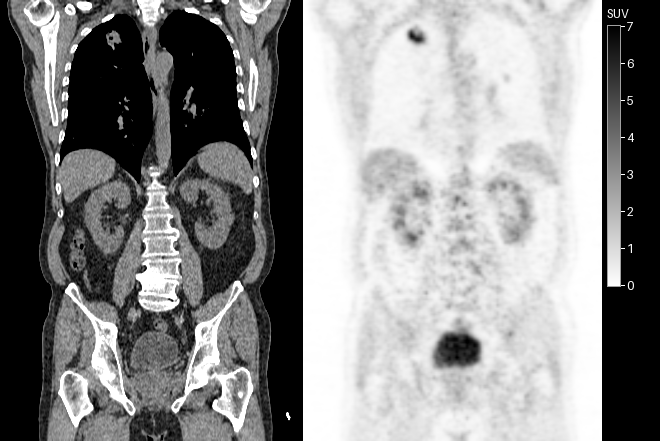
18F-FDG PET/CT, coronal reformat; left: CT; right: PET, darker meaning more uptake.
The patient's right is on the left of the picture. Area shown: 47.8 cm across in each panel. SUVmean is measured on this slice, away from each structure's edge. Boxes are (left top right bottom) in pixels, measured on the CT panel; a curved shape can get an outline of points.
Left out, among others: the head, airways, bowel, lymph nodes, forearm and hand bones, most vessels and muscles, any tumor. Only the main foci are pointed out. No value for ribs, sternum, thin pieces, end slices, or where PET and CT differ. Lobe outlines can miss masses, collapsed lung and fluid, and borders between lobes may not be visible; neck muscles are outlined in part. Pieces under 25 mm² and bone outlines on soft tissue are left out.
The plane lies in the back part of the trunk.
| Structure | Location | Uptake |
|---|---|---|
| urinary bladder | (131 332 176 365) | peak above SUV 7, the top of the scale |
| left kidney | (179 180 231 247) | SUVmean 2.2, above the liver |
| right kidney | (84 180 130 252) | SUVmean 2.3, above the liver |
| liver | (59 150 114 202) | SUVmean 1.8 |
| left lower lobe | (170 75 252 175) | SUVmean 0.4, well below the liver |
| right lower lobe | (60 73 151 181) | SUVmean 0.4, well below the liver |
| left upper lobe | (159 11 235 87) | SUVmean 0.3, well below the liver |
| right upper lobe | (68 15 144 102) | SUVmean 0.4, well below the liver |
| spleen | (197 143 252 194) | SUVmean 1.4, below the liver |
| aorta | (155 53 172 170) | SUVmean 1.2, below the liver |
| pulmonary artery | (188 90 191 97) | - |
| left gluteus medius | (228 293 255 361) | SUVmean 0.9 |
| right gluteus medius | (52 298 78 376) | SUVmean 1.1 |
| left gluteus minimus | (217 317 231 365) | SUVmean 0.9 |
| right gluteus minimus | (72 312 95 369) | SUVmean 1.0 |
| left psoas | (173 214 201 303) | SUVmean 1.1 |
| left iliopsoas | (197 291 227 320) | SUVmean 0.9 |
| right psoas | (113 223 140 301) | SUVmean 0.9 |
| right iliopsoas | (85 300 116 320) | SUVmean 0.8 |
| left ilium, acetabulum and ischium | outline 236,280 239,281 242,290 225,310 217,325 217,363 207,370 208,376 205,384 194,387 178,407 177,412 173,412 171,410 171,402 175,398 185,395 187,373 196,342 195,328 199,323 210,319 220,311 220,308 225,305 230,296 232,283 | SUVmean 1.2 |
| right ilium, acetabulum and ischium | outline 72,281 76,285 76,290 85,307 96,317 109,321 116,327 114,348 116,349 123,393 134,407 132,414 127,412 121,402 113,399 110,395 110,390 102,384 98,372 92,365 96,332 87,315 65,292 68,283 | SUVmean 1.2 |
| sacrum | (139 298 177 311) | SUVmean 1.5 |
| left clavicle | (204 0 211 1) | - |
| right clavicle | (77 2 90 10) | SUVmean 0.8 |
| left femur | (203 362 252 432) | SUVmean 0.9 |
| right femur | (59 370 92 427) and (93 368 101 378) | SUVmean 0.7 |
| left humerus | (239 0 270 14) | SUVmean 0.6 |
| right humerus | (24 0 53 27) | SUVmean 0.4 |
| left scapula | (248 58 257 110) and (240 9 255 23) and (222 0 228 3) | SUVmean 1.3 |
| right scapula | (40 11 59 125) and (65 4 74 14) | SUVmean 1.2 |
| vertebrae (parts of 9 levels) | (137 0 160 8) and (142 8 158 20) and (147 23 152 25) and (147 173 163 189) and (145 193 168 209) and (143 214 173 234) and (142 236 177 256) and (145 259 180 277) and (139 278 177 299) | SUVmean 1.6 |
| right ribs | (101 15 112 22) and (81 28 90 35) and (70 45 76 52) and (65 62 70 70) and (63 77 67 85) and (62 92 67 100) and (62 109 67 121) and (59 131 64 143) and (56 154 59 166) and (56 184 59 194) and (58 210 62 217) | - |
| left ribs | (185 8 198 12) and (211 19 221 23) and (226 36 231 42) and (232 51 238 57) and (236 66 241 76) and (237 83 242 93) and (237 99 243 110) and (243 120 248 134) and (251 148 255 159) and (253 176 257 187) and (253 212 257 219) | - |
Increased uptake in or close to the right kidney lies at (106 235 111 239); peak SUV 4.6 in this picture.
A focus of increased uptake lies in the right lung field, in or next to the right upper lobe, at (104 30 121 42); peak SUV 6.5 in this picture.